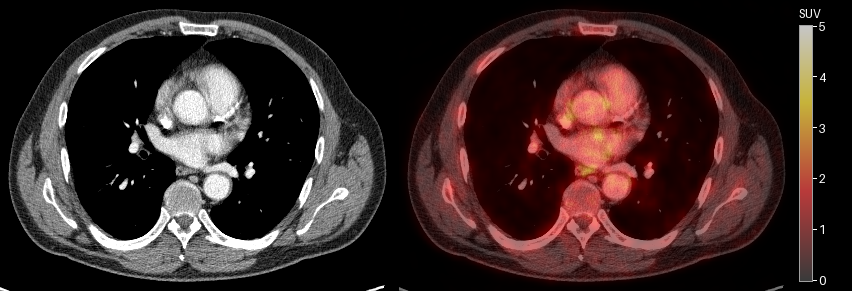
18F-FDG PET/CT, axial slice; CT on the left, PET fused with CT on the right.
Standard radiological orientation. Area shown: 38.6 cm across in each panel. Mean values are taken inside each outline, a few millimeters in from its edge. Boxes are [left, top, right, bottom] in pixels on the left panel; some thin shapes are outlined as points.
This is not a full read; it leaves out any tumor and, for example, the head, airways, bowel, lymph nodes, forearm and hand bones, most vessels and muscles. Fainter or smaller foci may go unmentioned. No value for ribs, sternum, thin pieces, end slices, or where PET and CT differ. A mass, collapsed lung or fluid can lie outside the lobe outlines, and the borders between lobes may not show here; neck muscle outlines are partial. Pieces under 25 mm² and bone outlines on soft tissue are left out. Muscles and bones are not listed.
Chest.
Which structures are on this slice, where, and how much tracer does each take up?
Lower lobe of the left lung, [211, 161, 304, 239] and [228, 158, 246, 166], mean SUV 0.5. Lower lobe of the right lung, [71, 143, 173, 239], mean SUV 0.5. Middle lobe of the right lung, [65, 69, 160, 157], mean SUV 0.4. Upper lobe of the left lung, [205, 38, 318, 177], mean SUV 0.4. The upper lobe of the right lung is at [80, 35, 204, 80] and [65, 87, 83, 131] and [70, 152, 83, 162], mean SUV 0.2. Left atrium, [167, 130, 227, 163], mean SUV 2.1. The right atrium is at [153, 77, 176, 114], mean SUV 1.4. Aorta [174, 90, 207, 123] and [204, 174, 229, 199]: mean SUV 2.0. The right ventricular outflow tract where it becomes the main pulmonary artery is at [194, 64, 240, 113], mean SUV 1.8.